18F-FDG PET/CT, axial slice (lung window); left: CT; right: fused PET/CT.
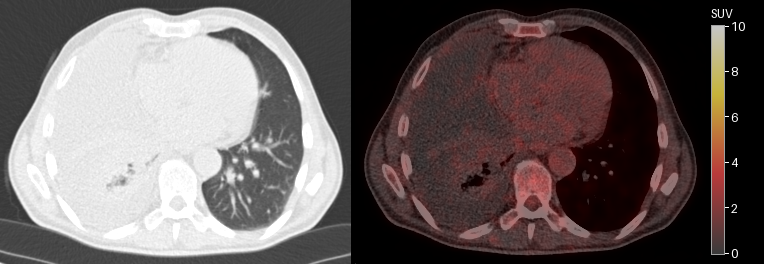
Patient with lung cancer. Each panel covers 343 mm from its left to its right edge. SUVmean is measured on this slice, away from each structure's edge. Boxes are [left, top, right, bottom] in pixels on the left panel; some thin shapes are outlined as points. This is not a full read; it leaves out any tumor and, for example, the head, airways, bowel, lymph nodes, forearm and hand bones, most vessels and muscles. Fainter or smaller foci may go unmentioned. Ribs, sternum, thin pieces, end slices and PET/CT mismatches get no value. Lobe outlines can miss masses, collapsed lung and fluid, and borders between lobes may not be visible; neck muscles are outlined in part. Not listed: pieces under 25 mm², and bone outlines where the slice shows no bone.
Thoracic level.
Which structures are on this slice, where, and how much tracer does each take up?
On this slice:
Left lower lobe: [202, 114, 303, 230]; SUVmean 0.5
Left upper lobe: outline 227,28 238,28 254,36 280,59 291,79 300,115 273,113 253,123 259,98 255,67 234,44 208,35; SUVmean 0.3
Myocardium: outline 231,51 244,54 250,60 258,79 254,113 249,123 238,132 228,132 224,127 234,122 244,107 248,92 245,68 235,61 228,64 212,83 193,86 207,68; SUVmean 1.2
Left atrium: [158, 104, 221, 143]; SUVmean 1.2
Right atrium: [133, 62, 181, 113]; SUVmean 1.1
Left ventricle: [190, 62, 247, 126]; SUVmean 1.2
Right ventricle: [165, 39, 230, 86]; SUVmean 1.1
Aorta: [193, 147, 221, 176]; SUVmean 1.4
Left deep back muscles: [179, 222, 220, 246]; SUVmean 0.7
Right deep back muscles: [136, 222, 170, 243]; SUVmean 0.6
Left scapula: [306, 173, 322, 194]
Right scapula: [27, 165, 48, 197]; SUVmean 1.2
Sternum: [158, 23, 190, 37]
Vertebrae (parts of two levels): [145, 162, 206, 229] and [173, 224, 178, 236]; SUVmean 1.9
Right ribs: [58, 59, 73, 87] and [44, 116, 52, 136] and [47, 154, 55, 178] and [59, 197, 83, 229] and [104, 224, 137, 238]
Left ribs: [285, 64, 303, 99] and [302, 125, 312, 147] and [296, 165, 306, 192] and [261, 211, 289, 238] and [206, 215, 234, 236]